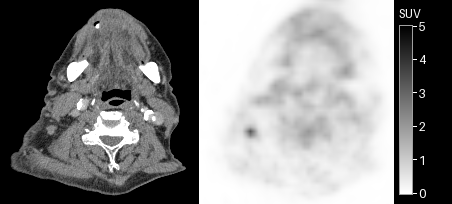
PET/CT with FDG, axial slice; CT on the left, PET in inverted gray scale on the right.
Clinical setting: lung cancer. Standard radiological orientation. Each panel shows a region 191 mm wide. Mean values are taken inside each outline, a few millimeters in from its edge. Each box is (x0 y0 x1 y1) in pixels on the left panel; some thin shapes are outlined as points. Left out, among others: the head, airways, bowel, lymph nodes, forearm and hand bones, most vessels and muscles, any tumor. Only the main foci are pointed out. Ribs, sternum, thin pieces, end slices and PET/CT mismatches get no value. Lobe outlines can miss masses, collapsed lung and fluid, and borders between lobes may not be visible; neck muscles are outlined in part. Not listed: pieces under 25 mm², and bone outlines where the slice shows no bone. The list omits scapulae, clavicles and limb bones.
Level of the middle cervical spine.
Left deep back muscles (part) at (121 154 133 167). The cervical vertebrae (parts of two levels) are at (101 111 120 119) and outline 98,117 100,124 108,129 116,129 124,117 128,122 127,130 137,131 137,141 121,145 114,154 114,162 119,168 109,168 111,160 102,145 85,144 81,139 86,129 95,130.